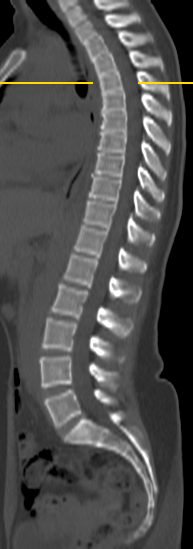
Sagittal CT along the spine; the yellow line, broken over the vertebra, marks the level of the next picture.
The line crosses the T5 vertebral body.
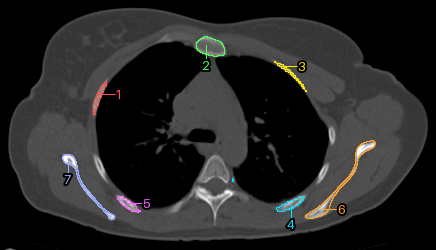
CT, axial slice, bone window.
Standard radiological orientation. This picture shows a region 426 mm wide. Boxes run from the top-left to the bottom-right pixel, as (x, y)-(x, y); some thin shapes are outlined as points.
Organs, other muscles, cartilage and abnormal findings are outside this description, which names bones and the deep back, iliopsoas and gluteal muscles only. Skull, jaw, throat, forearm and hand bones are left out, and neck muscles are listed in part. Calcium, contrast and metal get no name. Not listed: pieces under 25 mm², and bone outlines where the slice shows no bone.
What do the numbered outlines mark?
1: right 3rd rib
2: sternum
3: left 2nd rib
4: left 5th rib
5: right 5th rib
6: left scapula
7: right scapula
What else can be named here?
T5 vertebra: (199, 155)-(229, 183) and outline (227, 189) (244, 193) (247, 200) (231, 195) (216, 209) (214, 219) (210, 204) (197, 197) (196, 193) (199, 190) (204, 192) (206, 190) (215, 196)
Left 3rd rib: (328, 127)-(333, 145)
Left 4th rib: (316, 164)-(327, 183)
Right 2nd rib: (157, 36)-(167, 42)
Right 4th rib: (94, 155)-(107, 182)
Right 6th rib: (166, 182)-(197, 212)
Left deep back muscles: (221, 200)-(249, 220)
Right deep back muscles: (181, 201)-(210, 222)